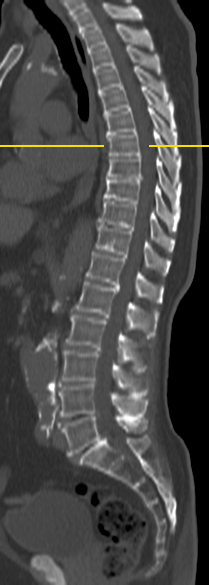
Sagittal CT along the spine; the yellow line, broken over the vertebra, marks the level of the next picture.
The line runs through the body of T7.
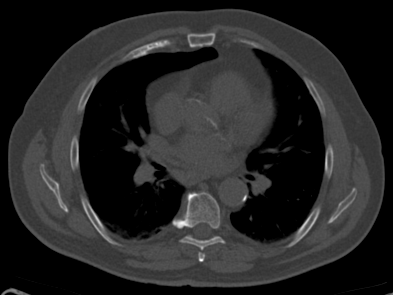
CT, axial slice, bone window.
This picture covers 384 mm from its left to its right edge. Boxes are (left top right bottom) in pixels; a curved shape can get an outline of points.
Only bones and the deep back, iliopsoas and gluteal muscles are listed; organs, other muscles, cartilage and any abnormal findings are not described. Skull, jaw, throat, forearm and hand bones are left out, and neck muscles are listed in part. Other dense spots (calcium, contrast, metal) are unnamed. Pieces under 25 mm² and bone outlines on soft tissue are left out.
The part of T6 is at (199 251 204 261). T7 vertebra at (181 193 220 229) and (179 236 224 249). Left 4th rib: (248 42 263 49). Left 5th rib: (305 77 324 115). The left 6th rib is at (325 147 332 178). Left 7th rib: outline 316,208 318,208 317,218 309,230 297,243 285,247 293,241 299,228. Right 4th rib: (122 45 147 59). Right 5th rib at (77 79 95 113). Right 6th rib at (70 137 78 172). Right 7th rib: outline 82,199 89,203 107,235 121,246 110,243 94,227 90,217 85,212 and (174 221 181 226). Sternum at (187 32 215 47). Left scapula at (328 188 356 222). Right scapula at outline 41,165 58,184 60,197 67,211 61,208 56,196 42,178. Left deep back muscles: (208 247 249 267). Right deep back muscles at (153 245 195 263).